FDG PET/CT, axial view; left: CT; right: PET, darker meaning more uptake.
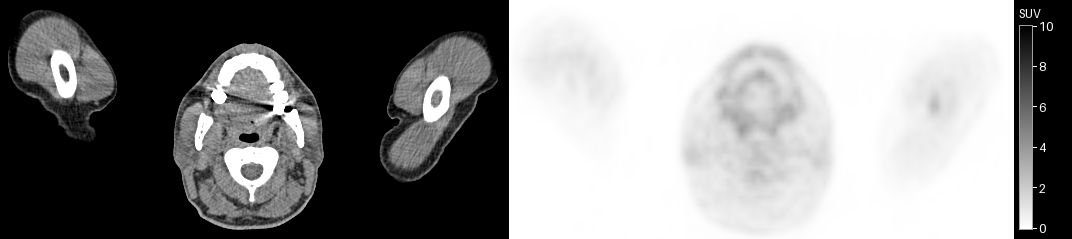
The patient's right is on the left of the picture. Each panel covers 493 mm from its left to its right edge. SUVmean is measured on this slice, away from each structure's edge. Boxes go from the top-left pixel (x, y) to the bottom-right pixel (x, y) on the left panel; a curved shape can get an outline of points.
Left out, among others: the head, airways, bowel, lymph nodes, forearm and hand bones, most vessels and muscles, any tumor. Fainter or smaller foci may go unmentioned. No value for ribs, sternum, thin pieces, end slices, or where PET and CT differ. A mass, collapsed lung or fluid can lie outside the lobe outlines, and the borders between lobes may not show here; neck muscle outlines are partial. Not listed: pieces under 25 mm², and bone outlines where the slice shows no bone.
Level of the upper cervical spine.
Left humerus, (423, 76) to (449, 122), SUVmean 1.3. The right humerus is at (51, 50) to (76, 97), SUVmean 0.9. The cervical vertebra is at (225, 148) to (276, 200), SUVmean 1.9.
A focus of increased uptake lies at the level of the upper neck, right of the midline, in front of the spine, at (215, 110) to (241, 136); peak SUV 4.0 in this picture. There is a focus of increased uptake at the level of the upper neck, over 4 cm in front of the spine, near the midline (peak SUV 3.4 in this picture), at (247, 72) to (256, 78). A focus of increased uptake lies at the level of the upper neck, left of the midline, in front of the spine, at (268, 105) to (283, 122); peak SUV 3.2 in this picture.